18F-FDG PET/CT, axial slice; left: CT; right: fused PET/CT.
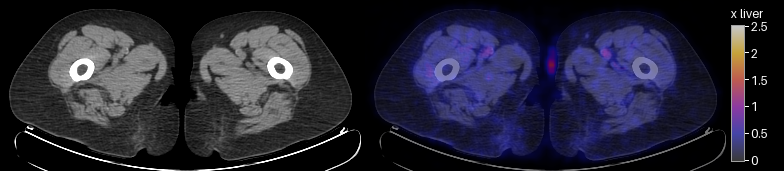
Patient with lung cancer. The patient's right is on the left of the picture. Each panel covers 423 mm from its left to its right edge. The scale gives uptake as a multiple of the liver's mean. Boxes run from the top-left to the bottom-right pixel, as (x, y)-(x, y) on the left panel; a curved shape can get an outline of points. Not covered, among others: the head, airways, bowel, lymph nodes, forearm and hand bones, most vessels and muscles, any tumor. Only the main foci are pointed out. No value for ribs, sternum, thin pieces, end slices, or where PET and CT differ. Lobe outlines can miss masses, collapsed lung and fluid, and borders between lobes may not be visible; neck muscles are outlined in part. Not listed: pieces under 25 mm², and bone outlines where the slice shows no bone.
Level of the upper thighs, below the pelvic bones.
Left gluteus maximus (244, 93)-(290, 130): mean uptake 0.3 times the liver's. Right gluteus maximus, (71, 91)-(105, 123), mean uptake 0.3 times the liver's. Left femur (267, 57)-(292, 78): mean uptake 0.3 times the liver's. Right femur (69, 58)-(94, 81): mean uptake 0.3 times the liver's.